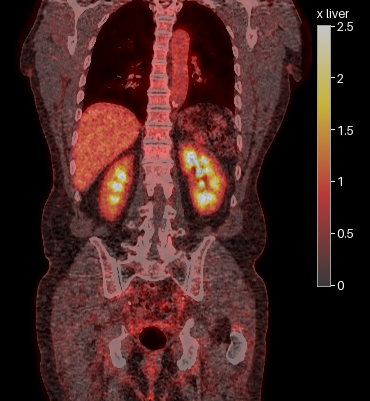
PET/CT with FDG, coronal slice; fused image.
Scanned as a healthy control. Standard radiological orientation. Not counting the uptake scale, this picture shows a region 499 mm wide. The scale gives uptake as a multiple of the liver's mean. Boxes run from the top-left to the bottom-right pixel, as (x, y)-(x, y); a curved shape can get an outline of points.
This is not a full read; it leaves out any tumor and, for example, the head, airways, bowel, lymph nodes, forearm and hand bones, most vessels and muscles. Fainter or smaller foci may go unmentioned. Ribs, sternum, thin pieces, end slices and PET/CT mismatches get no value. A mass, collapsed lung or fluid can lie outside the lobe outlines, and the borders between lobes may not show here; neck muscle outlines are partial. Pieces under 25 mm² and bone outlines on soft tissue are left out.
The plane lies in the back part of the trunk.
Structures:
Left kidney: (179, 140)-(225, 216); about 1.6 x liver
Right kidney: (99, 157)-(132, 220); about 1.5 x liver
Liver: (75, 104)-(137, 192); mean uptake on this slice 1.0 times the whole liver's mean
Lower lobe of the left lung: (180, 54)-(234, 113); about 0.3 x liver
Lower lobe of the right lung: (82, 48)-(153, 123); about 0.3 x liver
Upper lobe of the left lung: (174, 3)-(233, 71); about 0.2 x liver
Upper lobe of the right lung: (90, 1)-(153, 69); about 0.2 x liver
Pancreas: (194, 135)-(206, 144)
Spleen: (213, 116)-(225, 126) and (185, 124)-(192, 131) and (187, 110)-(199, 113) and (179, 120)-(182, 126)
Aorta: (171, 32)-(189, 109); about 0.8 x liver
Left gluteus maximus: (240, 299)-(252, 325) and (225, 385)-(232, 396)
Right gluteus maximus: (52, 282)-(89, 399); about 0.2 x liver
Left gluteus medius: (205, 244)-(246, 328); about 0.2 x liver
Right gluteus medius: (69, 243)-(100, 303); about 0.2 x liver
Left psoas muscle: (175, 186)-(180, 207)
Right psoas muscle: (131, 176)-(142, 211)
Left iliac bone: (185, 236)-(215, 300); about 0.4 x liver
Left pelvic bone: (176, 319)-(198, 369); about 0.2 x liver
Right iliac bone: (89, 237)-(121, 298); about 0.4 x liver
Right ischium: (108, 326)-(126, 366); about 0.2 x liver
Sacrum: (116, 250)-(189, 292); about 0.3 x liver
Left femur: (226, 331)-(245, 365); about 0.1 x liver
Left scapula: outline (237, 0) (256, 0) (249, 12) (249, 25) (256, 34) (252, 47) (249, 46) (246, 39) (248, 15) (243, 4); about 0.4 x liver
Right scapula: outline (66, 0) (75, 0) (80, 6) (87, 6) (99, 1) (85, 9) (78, 16) (75, 25) (76, 41) (72, 55) (70, 55) (68, 49) (68, 37) (74, 33) (75, 15) (74, 10); about 0.3 x liver
Vertebrae (parts of 15 levels): (155, 0)-(175, 19) and (155, 20)-(172, 34) and (154, 32)-(170, 47) and (152, 48)-(167, 60) and (150, 63)-(166, 77) and (147, 78)-(168, 91) and (147, 94)-(168, 107) and (145, 110)-(170, 125) and (143, 126)-(170, 142) and (141, 145)-(171, 161) and (143, 164)-(171, 182) and (161, 183)-(172, 198) and (146, 184)-(154, 195) and (138, 202)-(152, 217) and (163, 205)-(175, 219) and (138, 218)-(153, 245) and outline (167, 221) (171, 230) (182, 228) (184, 233) (176, 236) (168, 233) (165, 237) (164, 245) (161, 248) (158, 230) (159, 228) (161, 232) (164, 233) and (127, 222)-(135, 227) and outline (139, 236) (140, 243) (143, 247) (150, 244) (146, 252) (141, 254) (141, 250) (139, 248) (130, 249) (121, 245) (122, 243) (128, 243) (130, 246) (135, 246) and (157, 239)-(174, 255); about 0.7 x liver
Right ribs: (97, 15)-(107, 27) and (89, 38)-(95, 49) and (83, 56)-(90, 68) and (79, 75)-(84, 85) and (77, 91)-(83, 101) and (75, 108)-(81, 120) and (72, 132)-(76, 145) and (69, 161)-(74, 175) and (75, 192)-(79, 199)
Left ribs: (202, 0)-(213, 6) and (176, 3)-(181, 9) and (227, 26)-(232, 37) and (232, 47)-(236, 58) and (235, 64)-(239, 75) and (235, 82)-(240, 93) and (235, 95)-(240, 109) and (235, 116)-(240, 129) and (237, 136)-(241, 150) and (235, 165)-(239, 179) and (230, 196)-(235, 205)
Increased uptake in or close to the left kidney lies at (185, 152)-(209, 176), (197, 192)-(212, 204) and (200, 157)-(207, 163); brightest of these: peak above the display maximum of 2.5 x liver. Increased uptake in or close to the right kidney lies at (110, 196)-(117, 201), (111, 183)-(121, 191) and (117, 170)-(124, 180); highest among them: peak above the display maximum of 2.5 x liver.